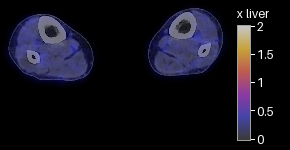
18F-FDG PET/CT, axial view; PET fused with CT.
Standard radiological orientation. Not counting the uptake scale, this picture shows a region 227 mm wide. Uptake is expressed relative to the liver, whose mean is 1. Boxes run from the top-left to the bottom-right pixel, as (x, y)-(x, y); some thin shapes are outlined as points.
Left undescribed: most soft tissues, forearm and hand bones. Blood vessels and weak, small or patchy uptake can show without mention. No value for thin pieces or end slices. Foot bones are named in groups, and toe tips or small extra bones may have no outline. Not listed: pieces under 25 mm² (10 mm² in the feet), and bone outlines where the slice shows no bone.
Lower legs.
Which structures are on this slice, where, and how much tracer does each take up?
Anatomy and uptake:
- Left fibula: (198, 42)-(211, 57)
- Right fibula: (26, 48)-(39, 63)
- Left tibia: (169, 12)-(197, 38); mean uptake 0.1 times the liver's
- Right tibia: (38, 15)-(65, 43); mean uptake 0.1 times the liver's